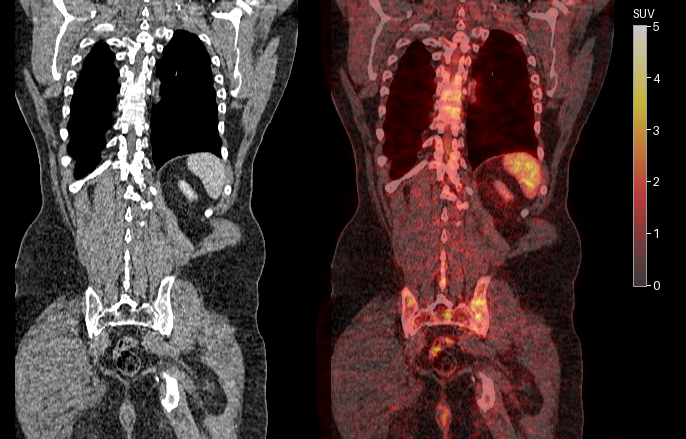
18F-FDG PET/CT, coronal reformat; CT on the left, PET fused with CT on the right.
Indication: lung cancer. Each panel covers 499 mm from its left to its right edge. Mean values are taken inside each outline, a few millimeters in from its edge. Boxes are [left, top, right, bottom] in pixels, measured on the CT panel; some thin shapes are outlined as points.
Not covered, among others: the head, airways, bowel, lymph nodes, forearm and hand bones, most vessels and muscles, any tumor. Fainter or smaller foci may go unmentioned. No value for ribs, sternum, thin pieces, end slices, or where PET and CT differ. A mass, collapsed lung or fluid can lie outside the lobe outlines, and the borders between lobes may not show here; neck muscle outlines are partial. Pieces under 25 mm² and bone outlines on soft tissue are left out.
The plane lies in the back part of the trunk.
| Structure | Location | Uptake |
|---|---|---|
| left kidney | [179, 182, 195, 196] | - |
| left lower lobe | [150, 43, 220, 168] | SUVmean about 0.5 |
| right lower lobe | [68, 66, 118, 173] | SUVmean about 0.6 |
| left upper lobe | [171, 30, 208, 61] | SUVmean about 0.5 |
| right upper lobe | [82, 43, 112, 74] | SUVmean about 0.5 |
| spleen | [188, 152, 224, 198] | SUVmean about 2.6 |
| left deep back muscles | [131, 204, 171, 301] and [148, 0, 170, 31] | SUVmean about 0.9 |
| right deep back muscles | [77, 171, 125, 305] and [119, 0, 140, 38] | SUVmean about 0.8 |
| left gluteus maximus | [204, 313, 241, 438] | SUVmean about 0.6 |
| right gluteus maximus | [19, 296, 101, 438] | SUVmean about 0.5 |
| left gluteus medius | [171, 280, 201, 344] | SUVmean about 0.7 |
| left ilium | [154, 276, 172, 335] | SUVmean about 2.3 |
| left ischium | [161, 373, 177, 412] | SUVmean about 1.3 |
| right ilium | [85, 287, 101, 335] | SUVmean about 2.0 |
| sacrum | [93, 295, 156, 335] | SUVmean about 1.8 |
| left humerus | [245, 0, 261, 7] | - |
| left scapula | outline 236,0 244,0 251,8 251,12 249,14 248,12 242,12 238,21 237,70 240,83 235,95 233,95 232,90 238,87 239,82 234,74 237,57 235,26 229,20 217,18 214,13 229,11 235,7 | SUVmean about 0.9 |
| right scapula | outline 53,0 62,0 65,10 79,19 95,11 93,18 89,20 76,20 73,18 66,24 58,41 54,60 55,68 59,73 57,80 53,78 52,62 55,43 64,22 64,17 55,7 | SUVmean about 0.9 |
| vertebrae (parts of 18 levels) | [144, 0, 148, 1] and [143, 8, 147, 16] and [141, 21, 147, 29] and [157, 26, 165, 37] and [136, 32, 151, 42] and [122, 38, 140, 53] and [143, 45, 154, 52] and [127, 53, 134, 63] and [143, 54, 147, 72] and [124, 71, 132, 87] and [134, 73, 144, 89] and [122, 90, 144, 104] and [122, 107, 143, 123] and [122, 124, 126, 132] and [135, 124, 142, 134] and [118, 135, 126, 158] and [136, 139, 140, 149] and [112, 152, 142, 181] and [139, 176, 144, 190] and [124, 186, 138, 198] and [141, 199, 151, 207] and [126, 208, 130, 220] and [124, 229, 129, 241] and [124, 251, 128, 264] and [124, 266, 128, 279] and [124, 281, 128, 290] | SUVmean about 2.0 |
| right ribs | [96, 24, 112, 31] and [105, 38, 120, 46] and [80, 39, 95, 48] and [115, 53, 125, 59] and [72, 56, 81, 65] and [120, 64, 126, 78] and [68, 71, 75, 80] and [120, 83, 124, 95] and [65, 86, 72, 97] and [118, 101, 121, 110] and [63, 107, 68, 117] and [114, 118, 120, 128] and [61, 129, 67, 140] and [106, 139, 116, 145] and [63, 156, 69, 164] and outline 105,161 109,161 109,164 102,172 85,179 81,187 75,192 70,188 73,182 85,178 | - |
| left ribs | [165, 30, 172, 38] and [199, 34, 209, 44] and [157, 45, 162, 52] and [212, 56, 217, 65] and [149, 56, 154, 67] and [147, 69, 150, 80] and [214, 75, 221, 83] and [218, 88, 224, 98] and [147, 88, 149, 93] and [218, 103, 224, 113] and [218, 122, 222, 132] and [144, 124, 146, 128] and [142, 137, 146, 147] and [221, 146, 226, 158] and [144, 158, 149, 166] and [224, 186, 229, 192] and [150, 188, 156, 194] and [204, 208, 211, 215] | - |